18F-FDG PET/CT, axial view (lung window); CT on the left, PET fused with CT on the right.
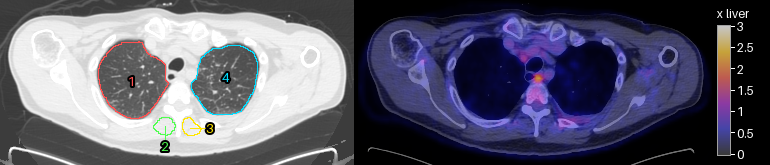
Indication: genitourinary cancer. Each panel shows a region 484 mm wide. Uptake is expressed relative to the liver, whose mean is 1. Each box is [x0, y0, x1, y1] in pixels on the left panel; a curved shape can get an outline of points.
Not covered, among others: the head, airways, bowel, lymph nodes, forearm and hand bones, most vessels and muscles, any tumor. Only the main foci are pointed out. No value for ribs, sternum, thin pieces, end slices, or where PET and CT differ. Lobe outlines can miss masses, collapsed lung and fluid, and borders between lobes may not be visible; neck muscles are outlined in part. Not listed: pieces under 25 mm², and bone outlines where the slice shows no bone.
The slice passes through the chest.
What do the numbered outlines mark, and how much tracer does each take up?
1: right upper lobe, mean uptake 0.2 times the liver's
2: right deep back muscles, mean uptake 0.5 times the liver's
3: left deep back muscles, mean uptake 0.5 times the liver's
4: left upper lobe, mean uptake 0.3 times the liver's
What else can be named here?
Left clavicle: [190, 24, 209, 41]; mean uptake 0.5 times the liver's
Right clavicle: [143, 18, 165, 38]; mean uptake 0.6 times the liver's
Left humerus: [301, 46, 319, 67]; mean uptake 0.2 times the liver's
Right humerus: [31, 30, 64, 67]; mean uptake 0.3 times the liver's
Left scapula: outline 278,96 286,96 286,99 283,104 281,105 275,104 271,108 270,111 260,120 247,128 242,130 236,130 236,128 245,127 266,114 270,109 274,99
Right scapula: outline 62,60 65,61 73,98 81,109 100,124 105,124 106,127 93,122 76,105 69,90 52,78 51,68; mean uptake 0.4 times the liver's
Sternum: [162, 19, 194, 32]
Vertebra: [168, 84, 189, 103] and outline 169,106 177,113 185,111 186,109 190,109 191,111 180,119 178,136 176,135 177,123 175,118 165,112 165,107; mean uptake 1.0 times the liver's
Right ribs: [103, 35, 114, 47] and [90, 57, 97, 70] and outline 92,85 97,90 104,106 113,116 127,120 151,119 150,121 136,126 124,126 113,121 94,100
Left ribs: [212, 30, 226, 46] and [245, 38, 255, 45] and [260, 54, 267, 62] and [258, 73, 265, 90] and [200, 119, 220, 127]
A focus of increased uptake lies in the chest, near the midline, next to the spine, at [176, 74, 185, 82]; peak uptake 2.3 times the liver's mean.